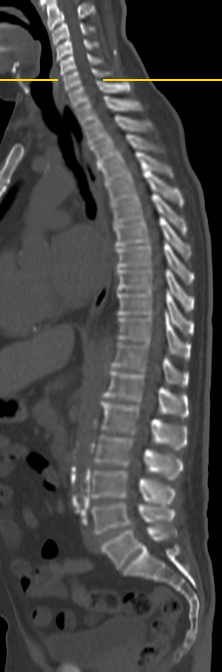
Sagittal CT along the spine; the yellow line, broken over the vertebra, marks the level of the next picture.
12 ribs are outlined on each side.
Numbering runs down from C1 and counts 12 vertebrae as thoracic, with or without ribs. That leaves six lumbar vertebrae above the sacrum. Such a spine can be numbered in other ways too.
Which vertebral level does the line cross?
The slice is at C6.
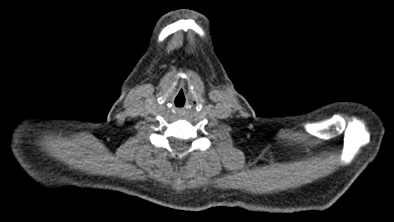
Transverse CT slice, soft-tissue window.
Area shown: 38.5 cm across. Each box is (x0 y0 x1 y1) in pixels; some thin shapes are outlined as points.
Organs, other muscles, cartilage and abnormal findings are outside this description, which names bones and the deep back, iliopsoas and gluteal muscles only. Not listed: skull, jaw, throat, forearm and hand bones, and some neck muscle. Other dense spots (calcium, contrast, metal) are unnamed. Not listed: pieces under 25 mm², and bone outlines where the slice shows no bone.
The C6 vertebra is at outline 158,116 167,124 186,121 195,125 206,119 203,129 208,134 198,128 195,137 165,135 170,151 150,140 152,135 164,140 162,136 167,125 162,124 157,131 152,128 161,124 156,118 and (193 144 209 149). Part of C7 at (192 138 209 146). The left clavicle is at (305 116 344 137). Left scapula: (341 119 368 162). Left paraspinal muscles (part) at (187 155 217 181). Right paraspinal muscles (part): (139 153 169 177).